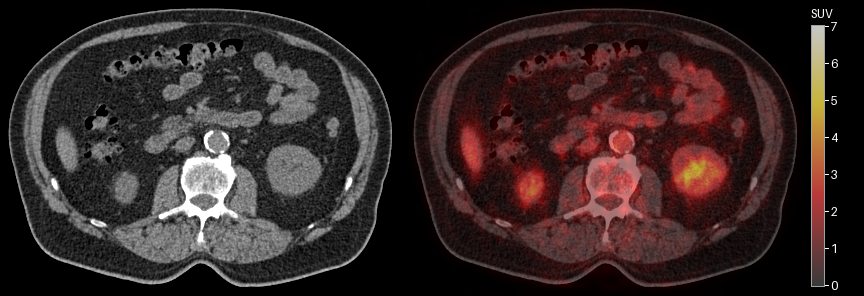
[18F]FDG PET/CT, axial slice; CT on the left, PET fused with CT on the right.
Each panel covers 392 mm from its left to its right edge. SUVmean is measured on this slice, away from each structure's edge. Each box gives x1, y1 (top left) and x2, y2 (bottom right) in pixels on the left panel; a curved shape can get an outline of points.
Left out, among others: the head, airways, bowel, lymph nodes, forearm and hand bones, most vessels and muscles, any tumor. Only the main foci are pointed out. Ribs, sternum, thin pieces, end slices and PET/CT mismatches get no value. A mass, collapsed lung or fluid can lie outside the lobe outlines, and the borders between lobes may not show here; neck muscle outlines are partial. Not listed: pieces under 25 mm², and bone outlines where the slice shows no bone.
Abdominal level.
| Structure | Location | Uptake |
|---|---|---|
| left kidney | x1=267 y1=144 x2=320 y2=194 | mean SUV 2.8 |
| right kidney | x1=115 y1=172 x2=137 y2=202 | mean SUV 3.0 |
| liver | x1=56 y1=127 x2=77 y2=171 | mean SUV 2.6 |
| pancreas | x1=163 y1=115 x2=192 y2=136 | mean SUV 1.2 |
| aorta | x1=204 y1=130 x2=229 y2=152 | mean SUV 2.4 |
| IVC | x1=175 y1=137 x2=194 y2=151 | - |
| left paraspinal muscles | x1=207 y1=221 x2=283 y2=260 | mean SUV 0.8 |
| right paraspinal muscles | x1=121 y1=218 x2=195 y2=259 | mean SUV 0.7 |
| left psoas muscle | x1=232 y1=169 x2=255 y2=211 | mean SUV 0.8 |
| right psoas muscle | x1=153 y1=169 x2=177 y2=208 | mean SUV 0.9 |
| vertebra | outline 191,158 226,164 234,175 222,198 222,205 234,212 235,217 229,212 207,217 200,240 201,220 197,214 189,216 181,209 159,217 186,202 181,173 184,163 | mean SUV 1.8 |
| right rib | x1=90 y1=220 x2=105 y2=225 | - |